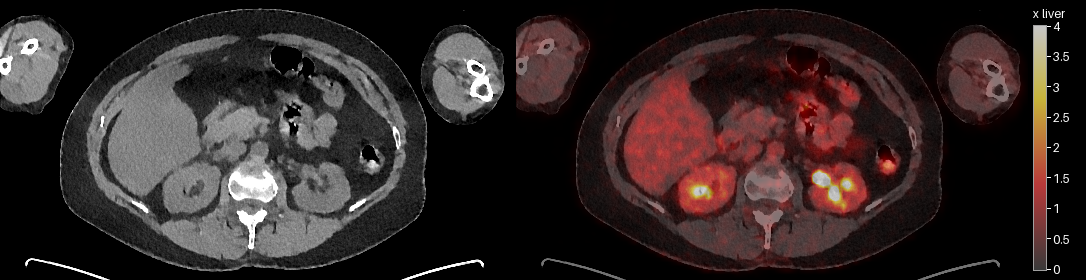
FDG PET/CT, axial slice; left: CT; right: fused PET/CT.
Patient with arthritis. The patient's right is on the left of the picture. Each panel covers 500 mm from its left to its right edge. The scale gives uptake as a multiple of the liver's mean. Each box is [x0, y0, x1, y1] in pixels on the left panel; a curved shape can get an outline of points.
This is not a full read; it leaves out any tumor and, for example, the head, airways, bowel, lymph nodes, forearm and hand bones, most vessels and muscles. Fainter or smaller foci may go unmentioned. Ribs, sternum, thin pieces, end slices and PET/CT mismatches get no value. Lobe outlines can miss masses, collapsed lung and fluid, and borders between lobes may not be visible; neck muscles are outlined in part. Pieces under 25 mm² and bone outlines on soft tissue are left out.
The slice passes through the abdomen.
Anatomy and uptake:
Left kidney: [293, 162, 350, 213]; mean uptake 1.6 times the liver's
Right kidney: [163, 163, 220, 212]; mean uptake 1.5 times the liver's
Liver: [107, 64, 200, 195]; here 1.0 times the whole liver's mean
Pancreas: [218, 107, 257, 138]; mean uptake 0.7 times the liver's
Aorta: [250, 140, 268, 159]; mean uptake 0.9 times the liver's
Inferior vena cava: [221, 140, 244, 156]; mean uptake 0.8 times the liver's
Left deep back muscles: [258, 218, 330, 254]; mean uptake 0.3 times the liver's
Right deep back muscles: [167, 223, 245, 256]; mean uptake 0.3 times the liver's
Left psoas: [278, 183, 283, 204]
Right psoas: [220, 185, 228, 208]
Vertebra: [229, 172, 277, 202] and outline 241,211 248,215 265,211 262,221 258,221 254,226 253,248 248,247 249,229 240,221 238,212; mean uptake 0.3 times the liver's
Right rib: [132, 200, 146, 211]
Left ribs: [392, 126, 399, 147] and [351, 198, 365, 210]
On PET there is increased uptake at [296, 170, 338, 209], in or next to the left kidney (peak over 4 x liver, where the scale ends). On PET there is increased uptake at [172, 183, 197, 199], in or next to the right kidney (peak over 4 x liver, where the scale ends).